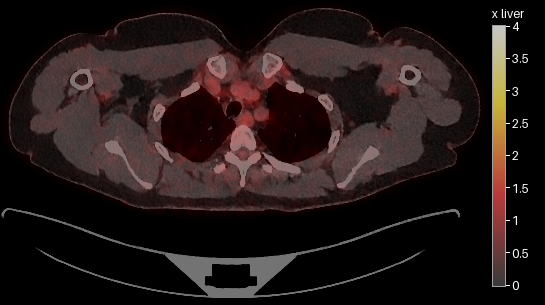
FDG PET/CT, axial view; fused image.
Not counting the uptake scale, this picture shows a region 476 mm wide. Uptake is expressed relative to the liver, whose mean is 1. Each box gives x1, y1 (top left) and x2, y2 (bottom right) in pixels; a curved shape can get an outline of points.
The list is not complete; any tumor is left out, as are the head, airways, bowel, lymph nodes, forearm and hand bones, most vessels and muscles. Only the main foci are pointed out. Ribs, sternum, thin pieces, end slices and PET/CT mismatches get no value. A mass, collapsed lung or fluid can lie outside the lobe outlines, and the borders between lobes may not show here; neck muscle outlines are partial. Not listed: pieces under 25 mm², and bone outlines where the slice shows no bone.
Thoracic level.
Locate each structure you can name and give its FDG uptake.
| Structure | Location | Uptake |
|---|---|---|
| left lower lobe | outline 326,131 332,131 332,136 324,149 302,161 295,163 291,161 304,153 313,140 | - |
| left upper lobe | x1=259 y1=84 x2=332 y2=163 | mean uptake 0.2 times the liver's |
| right upper lobe | x1=159 y1=87 x2=235 y2=161 | mean uptake 0.3 times the liver's |
| left deep back muscles | x1=247 y1=165 x2=280 y2=185 | mean uptake 0.4 times the liver's |
| right deep back muscles | x1=206 y1=165 x2=238 y2=187 | mean uptake 0.4 times the liver's |
| left clavicle | x1=262 y1=53 x2=281 y2=77 | mean uptake 0.4 times the liver's |
| right clavicle | x1=207 y1=56 x2=227 y2=77 | mean uptake 0.4 times the liver's |
| left humerus | x1=400 y1=65 x2=422 y2=84 | mean uptake 0.2 times the liver's |
| right humerus | x1=70 y1=68 x2=92 y2=89 | mean uptake 0.2 times the liver's |
| left scapula | outline 371,147 378,150 378,156 363,164 352,179 344,187 340,187 339,183 348,178 360,163 368,148 | - |
| right scapula | outline 110,140 117,142 130,169 142,182 149,183 150,187 142,186 134,178 124,160 105,149 105,144 | - |
| vertebra | x1=230 y1=126 x2=255 y2=150 and outline 226,156 237,157 241,162 246,162 249,157 258,156 257,161 246,168 245,184 241,185 241,172 238,166 227,161 | mean uptake 0.6 times the liver's |
| right ribs | x1=181 y1=85 x2=198 y2=98 and x1=153 y1=106 x2=165 y2=122 and x1=156 y1=143 x2=172 y2=162 | - |
| left ribs | x1=286 y1=83 x2=303 y2=93 and x1=318 y1=95 x2=332 y2=110 and x1=326 y1=132 x2=337 y2=153 and x1=266 y1=156 x2=302 y2=171 | - |